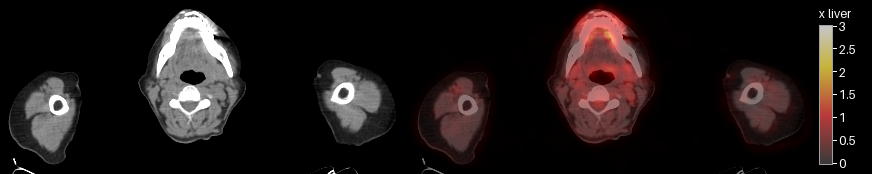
PET/CT with FDG, axial slice; left: CT; right: fused PET/CT.
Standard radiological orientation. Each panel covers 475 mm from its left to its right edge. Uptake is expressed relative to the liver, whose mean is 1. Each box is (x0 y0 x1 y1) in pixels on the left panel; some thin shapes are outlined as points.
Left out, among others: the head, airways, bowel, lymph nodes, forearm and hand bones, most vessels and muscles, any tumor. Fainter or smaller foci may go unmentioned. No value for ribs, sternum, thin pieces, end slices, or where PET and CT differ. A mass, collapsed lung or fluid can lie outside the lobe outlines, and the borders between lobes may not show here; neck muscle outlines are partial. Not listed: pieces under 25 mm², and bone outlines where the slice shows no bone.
Level of the middle cervical spine.
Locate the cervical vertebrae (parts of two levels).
At (181 85 198 99) and (170 94 197 118) and (194 95 199 99) and (200 99 208 103) and (197 102 209 109).
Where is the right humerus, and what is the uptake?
At (49 95 67 114); mean uptake 0.2 times the liver's.
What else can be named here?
Left humerus: (332 83 354 103); mean uptake 0.2 times the liver's
A focus of increased uptake lies at the level of the middle of the neck, over 4 cm in front of the spine, at (195 30 204 42); peak uptake 1.6 times the liver's mean.